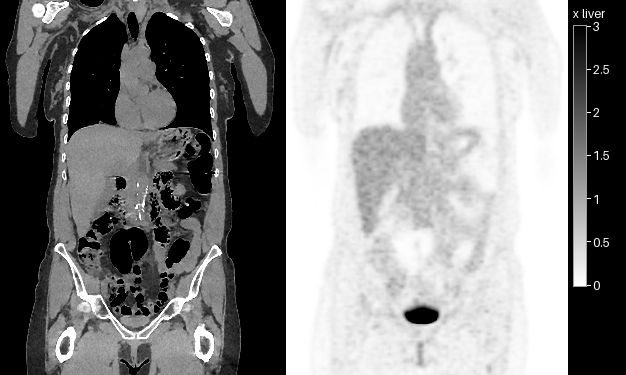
18F-FDG PET/CT, coronal view; CT on the left, PET in inverted gray scale on the right.
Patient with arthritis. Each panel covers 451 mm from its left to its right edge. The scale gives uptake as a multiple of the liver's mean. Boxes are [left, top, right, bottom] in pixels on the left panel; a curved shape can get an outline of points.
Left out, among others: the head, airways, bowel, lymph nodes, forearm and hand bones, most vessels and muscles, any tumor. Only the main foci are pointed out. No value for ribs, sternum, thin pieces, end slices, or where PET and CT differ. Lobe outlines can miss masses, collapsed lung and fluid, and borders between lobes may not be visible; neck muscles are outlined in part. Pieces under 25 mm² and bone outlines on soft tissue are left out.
The plane lies in the middle of the trunk.
The bladder is at [120, 316, 149, 325], peak above the display maximum of 3 x liver. Gallbladder [92, 181, 113, 216]: about 0.3 x liver. The liver is at [67, 122, 161, 235], mean uptake on this slice 1.0 times the whole liver's mean. The lower lobe of the left lung is at [166, 89, 211, 136], about 0.1 x liver. The lower lobe of the right lung is at outline 83,117 95,117 98,121 96,123 78,126 72,131 68,138 68,125. Middle lobe of the right lung, [67, 82, 118, 124], about 0.1 x liver. Upper lobe of the left lung, [145, 11, 208, 104], about 0.1 x liver. The upper lobe of the right lung is at [70, 15, 125, 86], about 0.1 x liver. Pancreas, [153, 160, 171, 169], about 0.7 x liver. The stomach with its contents is at [155, 127, 191, 159], about 0.5 x liver. Left lobe of the thyroid at [136, 10, 142, 18]. The heart muscle is at outline 156,89 166,90 176,102 176,114 166,125 147,125 142,115 141,107 147,118 157,124 166,121 172,115 172,102 166,95 155,93 153,91. Right atrium [113, 87, 139, 125]: about 0.8 x liver. Left ventricle, [140, 92, 171, 123], about 0.7 x liver. Aorta, [124, 72, 147, 96] and [129, 45, 149, 68] and [137, 174, 147, 205], about 0.8 x liver. Left common iliac artery at [139, 212, 148, 230]. The left external iliac artery is at [169, 282, 174, 289]. Right external iliac artery at [101, 280, 105, 286]. Right iliac artery at [125, 225, 129, 229]. The left external iliac or femoral vein is at [167, 287, 173, 298]. Right external iliac or femoral vein: [101, 286, 105, 294]. Pulmonary artery [135, 60, 153, 79]: about 0.8 x liver. Left gluteus medius, [208, 260, 222, 303], about 0.2 x liver. Right gluteus medius, [48, 262, 62, 305], about 0.2 x liver. Left gluteus minimus, [201, 265, 211, 305], about 0.2 x liver. The right gluteus minimus is at [59, 255, 72, 298], about 0.2 x liver. The left iliopsoas muscle is at outline 200,261 202,261 201,264 194,272 185,293 176,294 176,281 195,269 200,264 and [188, 319, 194, 336], about 0.2 x liver. Right iliopsoas muscle, [74, 264, 98, 294] and [76, 320, 79, 330], about 0.2 x liver. Left acetabulum and pubis, outline 176,297 179,297 182,301 177,313 171,315 170,318 161,319 144,339 138,339 136,332 155,319 169,301, about 0.5 x liver. Left iliac bone, outline 215,244 219,247 221,253 215,255 205,264 196,294 190,298 189,292 193,277 211,247, about 0.4 x liver. Right iliac bone, acetabulum and pubis, outline 59,242 63,245 75,266 86,294 102,296 103,303 114,318 127,329 133,331 132,338 124,338 109,318 101,318 94,314 89,302 77,294 69,262 58,251 54,250 54,246, about 0.4 x liver. Left femur [194, 326, 213, 361] and [185, 307, 187, 310]: about 0.3 x liver. Right femur [56, 326, 74, 363] and [79, 301, 89, 310]: about 0.2 x liver. Right humerus at [31, 0, 44, 16]. Left scapula, [206, 6, 231, 25], about 0.3 x liver. The right scapula is at [42, 0, 67, 21], about 0.3 x liver. Right ribs: [96, 17, 105, 24] and [82, 29, 89, 35] and [73, 47, 77, 54] and [68, 65, 70, 71] and [66, 81, 69, 89] and [66, 96, 69, 105] and [63, 114, 67, 123] and [63, 134, 66, 143] and [61, 152, 64, 160] and [62, 171, 65, 178]. The left ribs are at [167, 14, 177, 19] and [186, 22, 193, 28] and [200, 37, 204, 43] and [205, 54, 209, 60] and [209, 71, 211, 78] and [210, 89, 213, 98] and [210, 107, 213, 116] and [212, 130, 215, 138] and [214, 149, 218, 156] and [214, 169, 218, 175].
Increased uptake in or close to the bladder lies at [118, 306, 152, 323]; peak above the display maximum of 3 x liver. The bladder's area of uptake on PET is larger than its outline on the CT.